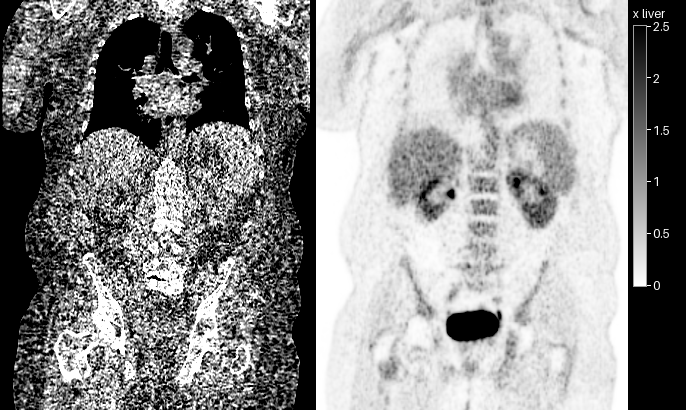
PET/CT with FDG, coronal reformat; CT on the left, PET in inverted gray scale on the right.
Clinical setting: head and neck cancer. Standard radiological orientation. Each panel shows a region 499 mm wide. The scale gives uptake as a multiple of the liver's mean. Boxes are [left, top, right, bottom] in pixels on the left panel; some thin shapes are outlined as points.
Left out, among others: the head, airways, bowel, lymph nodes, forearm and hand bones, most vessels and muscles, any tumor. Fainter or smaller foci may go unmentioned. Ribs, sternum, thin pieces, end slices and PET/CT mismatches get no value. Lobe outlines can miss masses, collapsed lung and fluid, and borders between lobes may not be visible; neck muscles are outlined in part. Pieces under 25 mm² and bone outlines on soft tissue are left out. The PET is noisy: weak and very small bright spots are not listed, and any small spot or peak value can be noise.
The plane lies in the middle of the trunk.
Right adrenal gland: [138, 158, 146, 167]. Urinary bladder at [143, 322, 153, 327] and [168, 321, 173, 328]. Left kidney [189, 168, 234, 223]: mean uptake 1.5 times the liver's. Right kidney, [98, 173, 139, 220], mean uptake 1.8 times the liver's. Liver [74, 130, 143, 213]: mean uptake on this slice 1.1 times the whole liver's mean. The left lower lobe is at [185, 98, 248, 134], mean uptake 0.2 times the liver's. Right lower lobe [83, 98, 159, 150]: mean uptake 0.3 times the liver's. Right middle lobe [90, 89, 139, 119]: mean uptake 0.2 times the liver's. The left upper lobe is at [183, 12, 242, 103], mean uptake 0.3 times the liver's. The right upper lobe is at [93, 19, 157, 100], mean uptake 0.2 times the liver's. Spleen [194, 124, 256, 197] and [191, 145, 193, 148]: mean uptake 1.0 times the liver's. The stomach is at [191, 136, 198, 144]. The left atrium is at [154, 86, 189, 112], mean uptake 0.9 times the liver's. Aorta, [166, 123, 184, 156] and [175, 41, 193, 55], mean uptake 0.9 times the liver's. Right iliac vein [130, 284, 142, 306]: mean uptake 0.9 times the liver's. Pulmonary artery [178, 60, 199, 72] and [138, 76, 157, 90]: mean uptake 0.9 times the liver's. Left gluteus maximus, [227, 394, 240, 409], mean uptake 0.4 times the liver's. Left gluteus medius [226, 266, 257, 340]: mean uptake 0.3 times the liver's. The right gluteus medius is at [52, 264, 84, 333], mean uptake 0.3 times the liver's. The left gluteus minimus is at [218, 294, 231, 337], mean uptake 0.3 times the liver's. Right gluteus minimus outline 85,274 89,275 95,287 95,308 92,315 83,323 68,328 79,317 82,309 85,299: mean uptake 0.2 times the liver's. Left psoas [183, 193, 201, 254]: mean uptake 0.2 times the liver's. Left iliopsoas [193, 269, 222, 302]: mean uptake 0.2 times the liver's. Right psoas, [126, 189, 152, 265], mean uptake 0.2 times the liver's. The right iliopsoas is at [97, 261, 129, 302], mean uptake 0.2 times the liver's. Left ilium, acetabulum and ischium outline 228,258 233,259 234,265 215,306 216,336 213,338 210,349 201,357 199,368 193,373 190,381 179,383 177,372 188,353 188,341 195,323 197,307 222,279 222,269: mean uptake 0.7 times the liver's. Right ilium and acetabulum, outline 85,253 93,253 96,262 96,273 120,307 125,337 123,355 119,350 110,347 110,343 115,336 112,329 104,323 96,323 94,321 93,315 98,304 97,291 94,281 88,273 87,266 82,263 82,256, mean uptake 0.7 times the liver's. The right ischium is at [124, 360, 133, 380], mean uptake 0.5 times the liver's. Sacrum, [148, 280, 180, 293], mean uptake 0.6 times the liver's. Left femur [230, 346, 249, 374]: mean uptake 0.2 times the liver's. Right femur [54, 321, 114, 380]: mean uptake 0.4 times the liver's. Left humerus [267, 0, 296, 25]: mean uptake 0.3 times the liver's. Right humerus [49, 0, 77, 19]: mean uptake 0.3 times the liver's. Left scapula, [247, 0, 273, 25], mean uptake 0.5 times the liver's. Vertebrae (parts of 8 levels), [158, 0, 187, 11] and [168, 12, 175, 15] and [158, 161, 178, 172] and [154, 176, 182, 195] and [154, 199, 181, 216] and [153, 220, 180, 233] and [148, 242, 158, 252] and [172, 243, 181, 254] and [143, 259, 157, 270] and [147, 262, 185, 277], mean uptake 1.1 times the liver's. The right ribs are at [128, 15, 137, 18] and [108, 25, 115, 30] and [98, 40, 104, 46] and [93, 54, 97, 59] and [89, 67, 95, 72] and [88, 82, 93, 90] and [87, 100, 92, 109] and [82, 122, 86, 131] and [75, 145, 78, 153] and [69, 168, 72, 175]. The left ribs are at [202, 7, 212, 11] and [225, 16, 232, 21] and [236, 32, 242, 37] and [241, 45, 245, 50] and [243, 60, 246, 68] and [245, 79, 249, 85] and [245, 97, 249, 107] and [250, 120, 253, 129] and [256, 145, 260, 154] and [259, 171, 263, 176] and [256, 199, 259, 205].
On PET there is increased uptake at [130, 310, 184, 340], in or next to the urinary bladder (peak above 2.5 times the liver's mean, the top of the scale). On PET there is increased uptake at [196, 177, 203, 188], [214, 212, 221, 216] and [223, 187, 230, 194], in or next to the left kidney (highest among them: peak above 2.5 times the liver's mean, the top of the scale). On PET there is increased uptake at [103, 179, 121, 201], [113, 209, 116, 213] and [130, 189, 137, 198], in or next to the right kidney (brightest of these: peak above 2.5 times the liver's mean, the top of the scale). The bladder's uptake reaches beyond its CT outline.